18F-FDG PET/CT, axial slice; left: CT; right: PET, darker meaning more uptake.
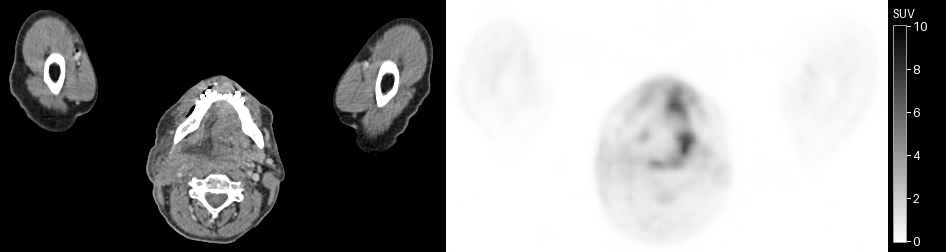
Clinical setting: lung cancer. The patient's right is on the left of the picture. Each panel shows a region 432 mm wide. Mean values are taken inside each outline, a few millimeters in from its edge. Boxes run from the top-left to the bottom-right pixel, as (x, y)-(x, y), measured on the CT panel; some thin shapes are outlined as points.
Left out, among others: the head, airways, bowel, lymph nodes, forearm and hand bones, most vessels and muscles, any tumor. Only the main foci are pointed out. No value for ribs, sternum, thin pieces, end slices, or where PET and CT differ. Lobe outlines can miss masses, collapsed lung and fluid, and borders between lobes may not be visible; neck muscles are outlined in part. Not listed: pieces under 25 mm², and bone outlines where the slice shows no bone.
Level of the upper cervical spine.
| Structure | Location | Uptake |
|---|---|---|
| left humerus | (376, 59)-(398, 106) | SUVmean 0.3 |
| right humerus | (44, 51)-(64, 93) | SUVmean 0.6 |
| cervical vertebra | (190, 174)-(243, 218) | SUVmean 1.2 |
An area of increased uptake lies at the level of the upper neck, over 4 cm in front of the spine, covering (195, 82)-(252, 169); peak SUV 7.3 in this picture.